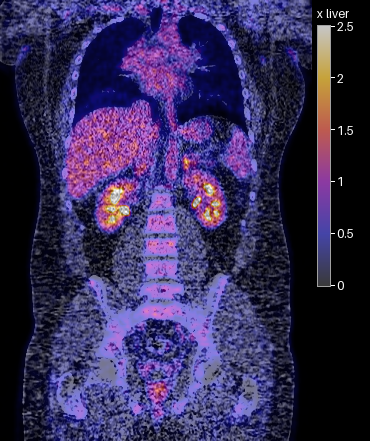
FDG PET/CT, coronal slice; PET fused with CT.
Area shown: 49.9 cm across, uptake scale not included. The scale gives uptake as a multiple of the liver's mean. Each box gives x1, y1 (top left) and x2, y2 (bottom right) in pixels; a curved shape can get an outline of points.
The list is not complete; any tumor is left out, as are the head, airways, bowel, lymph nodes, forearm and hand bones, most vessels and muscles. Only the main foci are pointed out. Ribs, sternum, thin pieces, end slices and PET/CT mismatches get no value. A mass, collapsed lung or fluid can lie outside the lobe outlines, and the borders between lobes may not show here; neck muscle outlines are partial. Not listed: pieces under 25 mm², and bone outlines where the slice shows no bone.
The plane lies in the middle of the trunk.
[{"structure": "left adrenal gland", "location": "x1=183 y1=155 x2=195 y2=167"}, {"structure": "left kidney", "location": "x1=182 y1=171 x2=226 y2=229", "uptake": "mean uptake 1.4 times the liver's"}, {"structure": "right kidney", "location": "x1=94 y1=180 x2=139 y2=233", "uptake": "mean uptake 1.7 times the liver's"}, {"structure": "liver", "location": "x1=66 y1=108 x2=145 y2=203 and x1=149 y1=125 x2=156 y2=140", "uptake": "here 1.1 times the whole liver's mean"}, {"structure": "left lower lobe", "location": "x1=178 y1=84 x2=246 y2=134", "uptake": "mean uptake 0.3 times the liver's"}, {"structure": "right lower lobe", "location": "x1=73 y1=82 x2=157 y2=126", "uptake": "mean uptake 0.4 times the liver's"}, {"structure": "right middle lobe", "location": "x1=77 y1=67 x2=129 y2=90", "uptake": "mean uptake 0.3 times the liver's"}, {"structure": "left upper lobe", "location": "x1=179 y1=18 x2=239 y2=87", "uptake": "mean uptake 0.3 times the liver's"}, {"structure": "right upper lobe", "location": "x1=80 y1=19 x2=142 y2=71", "uptake": "mean uptake 0.3 times the liver's"}, {"structure": "spleen", "location": "x1=217 y1=127 x2=251 y2=182", "uptake": "mean uptake 0.8 times the liver's"}, {"structure": "stomach", "location": "x1=182 y1=123 x2=210 y2=146", "uptake": "mean uptake 0.8 times the liver's"}, {"structure": "left atrium", "location": "x1=141 y1=66 x2=175 y2=94", "uptake": "mean uptake 1.0 times the liver's"}, {"structure": "aorta", "location": "x1=165 y1=126 x2=181 y2=184 and x1=158 y1=35 x2=178 y2=47", "uptake": "mean uptake 0.9 times the liver's"}, {"structure": "inferior vena cava", "location": "x1=133 y1=103 x2=151 y2=175", "uptake": "mean uptake 1.0 times the liver's"}, {"structure": "pulmonary artery", "location": "x1=127 y1=50 x2=165 y2=66 and x1=171 y1=47 x2=189 y2=61", "uptake": "mean uptake 0.9 times the liver's"}, {"structure": "left gluteus maximus", "location": "x1=235 y1=432 x2=253 y2=440 and x1=259 y1=359 x2=269 y2=377", "uptake": "mean uptake 0.2 times the liver's"}, {"structure": "left gluteus medius", "location": "x1=219 y1=284 x2=268 y2=374", "uptake": "mean uptake 0.3 times the liver's"}, {"structure": "right gluteus medius", "location": "x1=58 y1=284 x2=95 y2=374", "uptake": "mean uptake 0.3 times the liver's"}, {"structure": "left gluteus minimus", "location": "x1=220 y1=344 x2=234 y2=368", "uptake": "mean uptake 0.3 times the liver's"}, {"structure": "right gluteus minimus", "location": "outline 99,316 104,324 103,335 93,355 87,364 82,367 82,362", "uptake": "mean uptake 0.2 times the liver's"}, {"structure": "left psoas", "location": "x1=176 y1=208 x2=206 y2=299", "uptake": "mean uptake 0.2 times the liver's"}, {"structure": "right iliopsoas", "location": "x1=104 y1=214 x2=145 y2=307", "uptake": "mean uptake 0.2 times the liver's"}, {"structure": "left ilium and acetabulum", "location": "x1=188 y1=274 x2=227 y2=395", "uptake": "mean uptake 0.5 times the liver's"}, {"structure": "left inferior pubic (ischiopubic) ramus and ischium", "location": "x1=172 y1=396 x2=187 y2=414", "uptake": "mean uptake 0.6 times the liver's"}, {"structure": "right ilium and acetabulum", "location": "x1=89 y1=275 x2=126 y2=390", "uptake": "mean uptake 0.6 times the liver's"}, {"structure": "right inferior pubic (ischiopubic) ramus and ischium", "location": "x1=129 y1=396 x2=140 y2=414", "uptake": "mean uptake 0.7 times the liver's"}, {"structure": "sacrum", "location": "x1=124 y1=300 x2=196 y2=332", "uptake": "mean uptake 0.8 times the liver's"}, {"structure": "left femur", "location": "x1=233 y1=377 x2=256 y2=417 and x1=205 y1=365 x2=223 y2=383", "uptake": "mean uptake 0.3 times the liver's"}, {"structure": "right femur", "location": "x1=57 y1=372 x2=86 y2=418 and x1=85 y1=359 x2=114 y2=384", "uptake": "mean uptake 0.3 times the liver's"}, {"structure": "left scapula", "location": "x1=248 y1=0 x2=257 y2=5"}, {"structure": "vertebrae (parts of six levels)", "location": "x1=157 y1=185 x2=162 y2=189 and x1=149 y1=193 x2=172 y2=210 and x1=145 y1=214 x2=176 y2=233 and x1=144 y1=237 x2=176 y2=255 and x1=144 y1=259 x2=176 y2=277 and x1=140 y1=281 x2=182 y2=298", "uptake": "mean uptake 0.9 times the liver's"}, {"structure": "right ribs", "location": "x1=110 y1=18 x2=121 y2=22 and x1=93 y1=28 x2=100 y2=31 and x1=82 y1=41 x2=88 y2=47 and x1=75 y1=56 x2=81 y2=63 and x1=72 y1=72 x2=76 y2=78 and x1=70 y1=88 x2=76 y2=99 and x1=69 y1=110 x2=73 y2=121 and x1=65 y1=136 x2=69 y2=147 and x1=63 y1=168 x2=67 y2=178 and x1=66 y1=201 x2=70 y2=209"}, {"structure": "left ribs", "location": "x1=195 y1=13 x2=206 y2=18 and x1=216 y1=25 x2=223 y2=30 and x1=228 y1=41 x2=234 y2=46 and x1=235 y1=56 x2=240 y2=62 and x1=239 y1=70 x2=243 y2=78 and x1=243 y1=88 x2=246 y2=97 and x1=244 y1=107 x2=248 y2=119 and x1=249 y1=130 x2=252 y2=140 and x1=251 y1=160 x2=256 y2=170 and x1=250 y1=192 x2=254 y2=200 and x1=242 y1=220 x2=243 y2=225"}]
On PET there is increased uptake at x1=192 y1=198 x2=199 y2=207, x1=204 y1=185 x2=212 y2=194 and x1=204 y1=208 x2=210 y2=220, in or next to the left kidney (brightest of these: peak above 2.5 times the liver's mean, the top of the scale). On PET there is increased uptake at x1=107 y1=215 x2=117 y2=222, x1=110 y1=188 x2=121 y2=204 and x1=118 y1=207 x2=128 y2=214, in or next to the right kidney (brightest of these: peak above 2.5 times the liver's mean, the top of the scale).